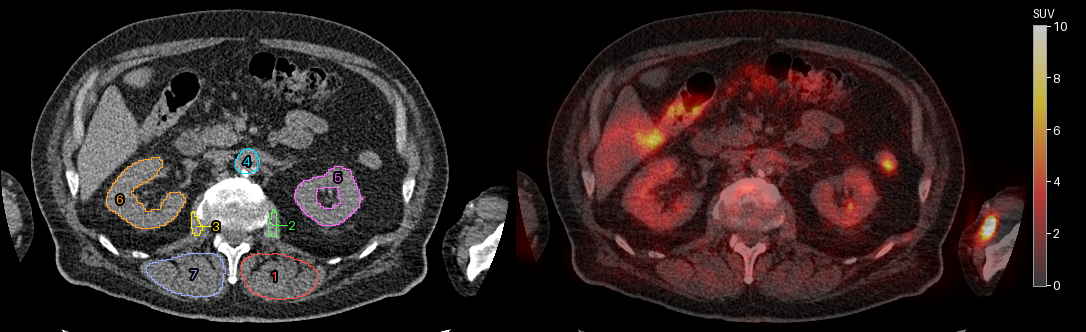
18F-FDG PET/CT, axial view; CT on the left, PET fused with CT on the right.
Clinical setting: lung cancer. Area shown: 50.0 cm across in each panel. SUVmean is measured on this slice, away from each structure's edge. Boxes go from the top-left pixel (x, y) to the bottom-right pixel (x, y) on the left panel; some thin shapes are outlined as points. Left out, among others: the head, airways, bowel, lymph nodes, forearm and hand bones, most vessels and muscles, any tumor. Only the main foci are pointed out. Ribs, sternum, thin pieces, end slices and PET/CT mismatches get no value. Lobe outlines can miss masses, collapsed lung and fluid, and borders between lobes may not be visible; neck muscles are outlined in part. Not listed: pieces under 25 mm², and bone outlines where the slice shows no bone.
Abdomen.
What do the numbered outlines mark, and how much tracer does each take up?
1: left deep back muscles, SUVmean 1.0
2: left psoas
3: right psoas
4: aorta, SUVmean 1.9
5: left kidney, SUVmean 2.4
6: right kidney, SUVmean 2.7
7: right deep back muscles, SUVmean 1.2
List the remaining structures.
Liver: (77, 86) to (137, 199) and (123, 69) to (151, 87); SUVmean 1.9 outside the focus
Pancreas: (203, 123) to (237, 145); SUVmean 1.2
Inferior vena cava: (204, 149) to (228, 161)
Left humerus: (467, 226) to (501, 279); SUVmean 0.9
Vertebrae (parts of two levels): (197, 179) to (263, 216) and (214, 234) to (220, 245) and (218, 243) to (248, 282); SUVmean 2.9
Right ribs: (66, 173) to (77, 193) and (101, 236) to (115, 252) and (133, 251) to (145, 257)
Left ribs: (403, 181) to (413, 199) and (361, 242) to (377, 255) and (329, 258) to (339, 262)
Increased uptake in or close to the left kidney lies at (330, 202) to (336, 210); peak SUV 4.9 in this picture.
Focal uptake at the level of the abdomen, 23 cm left of the midline, at (462, 213) to (480, 242): peak above SUV 10, the top of the scale. There is a focus of increased uptake over the liver (peak SUV 8.1 in this picture), at (119, 126) to (148, 151).
Further areas of uptake in the abdomen or pelvis: (149, 100) to (186, 120) and (366, 157) to (378, 172); highest among them: peak SUV 7.3 in this picture.